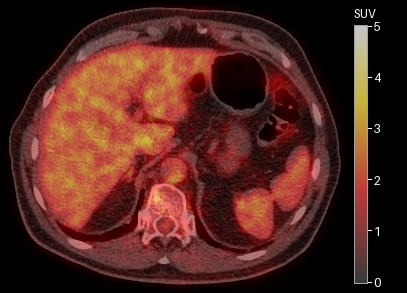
PET/CT with FDG, transverse slice; fused image.
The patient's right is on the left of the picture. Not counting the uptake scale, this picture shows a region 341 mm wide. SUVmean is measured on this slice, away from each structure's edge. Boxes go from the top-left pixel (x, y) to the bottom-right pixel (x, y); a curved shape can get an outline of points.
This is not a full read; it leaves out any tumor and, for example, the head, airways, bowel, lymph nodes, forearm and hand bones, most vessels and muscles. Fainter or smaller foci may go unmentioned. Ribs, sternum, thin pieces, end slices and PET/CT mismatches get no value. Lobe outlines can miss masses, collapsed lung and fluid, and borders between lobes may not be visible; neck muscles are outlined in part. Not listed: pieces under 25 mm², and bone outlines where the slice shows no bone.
Lower chest and upper abdomen.
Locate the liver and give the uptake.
At (38, 46) to (217, 228); mean SUV 2.3.
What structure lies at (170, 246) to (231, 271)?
Left paraspinal muscles, mean SUV 0.9.
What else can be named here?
Right paraspinal muscles: (99, 238) to (159, 265); mean SUV 0.9
Spleen: (235, 146) to (308, 237); mean SUV 2.0
Portal or splenic vein: (133, 107) to (142, 119) and (133, 87) to (142, 100)
Right adrenal: (123, 160) to (135, 180)
Stomach with its contents: (187, 51) to (269, 174); mean SUV 0.4
Left ribs: (313, 104) to (320, 125) and (312, 160) to (319, 180) and (290, 208) to (305, 225) and (186, 215) to (195, 234) and (236, 251) to (263, 259)
Vertebrae (parts of two levels): (143, 184) to (188, 245) and (160, 257) to (168, 263); mean SUV 1.8
Lower lobe of the right lung: outline (141, 195) (137, 222) (131, 230) (119, 236) (105, 240) (83, 240) (76, 239) (63, 230) (68, 228) (79, 234) (102, 235) (125, 226) (132, 220)
Aorta: (160, 158) to (186, 182); mean SUV 1.9
IVC: (138, 143) to (152, 153)
Lower lobe of the left lung: (195, 212) to (219, 245)
Right ribs: (76, 52) to (81, 60) and (43, 87) to (54, 106) and (32, 138) to (37, 159) and (35, 187) to (45, 210) and (137, 212) to (145, 229) and (70, 240) to (91, 248)